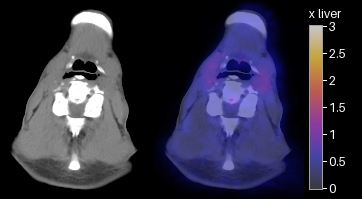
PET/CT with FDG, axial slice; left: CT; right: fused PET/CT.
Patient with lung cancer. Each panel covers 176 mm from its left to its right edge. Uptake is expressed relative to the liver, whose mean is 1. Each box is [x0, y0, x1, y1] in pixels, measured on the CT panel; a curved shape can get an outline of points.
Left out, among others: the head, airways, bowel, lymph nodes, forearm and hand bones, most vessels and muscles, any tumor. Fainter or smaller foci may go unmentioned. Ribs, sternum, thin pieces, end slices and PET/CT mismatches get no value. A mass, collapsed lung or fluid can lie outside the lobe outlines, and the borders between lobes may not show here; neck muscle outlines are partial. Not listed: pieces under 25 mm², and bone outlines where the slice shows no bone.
Level of the middle cervical spine.
| Structure | Location | Uptake |
|---|---|---|
| left deep back muscles (part) | [82, 143, 93, 156] | - |
| right deep back muscles (part) | [49, 134, 64, 153] | - |
| cervical vertebrae (parts of four levels) | [69, 81, 102, 103] and [53, 94, 67, 115] and [84, 99, 100, 116] and [68, 117, 82, 135] and [69, 159, 78, 169] | mean uptake 0.5 times the liver's |